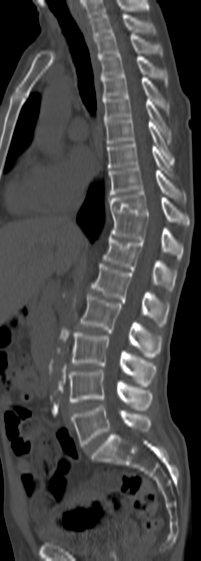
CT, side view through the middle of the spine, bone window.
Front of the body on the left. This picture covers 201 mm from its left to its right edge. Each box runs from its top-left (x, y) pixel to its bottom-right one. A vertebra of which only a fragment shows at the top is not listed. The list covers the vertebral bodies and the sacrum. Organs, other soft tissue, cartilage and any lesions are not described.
Vertebral levels from the top down:
T1: (86, 0) to (104, 14) (only partly shown)
T2: (92, 18) to (110, 32)
T3: (98, 36) to (116, 53)
T4: (100, 57) to (122, 74)
T5: (103, 76) to (127, 95)
T6: (105, 99) to (130, 118)
T7: (106, 120) to (133, 143)
T8: (108, 144) to (136, 167)
T9: (110, 168) to (140, 191)
T10: (110, 195) to (144, 212)
T11: (113, 210) to (146, 236)
T12: (105, 240) to (140, 266)
L1: (96, 267) to (130, 296)
L2: (83, 297) to (119, 329)
L3: (72, 333) to (107, 362)
L4: (69, 372) to (102, 401)
L5: (72, 408) to (108, 441)
Sacrum and coccyx: (92, 432) to (178, 548)